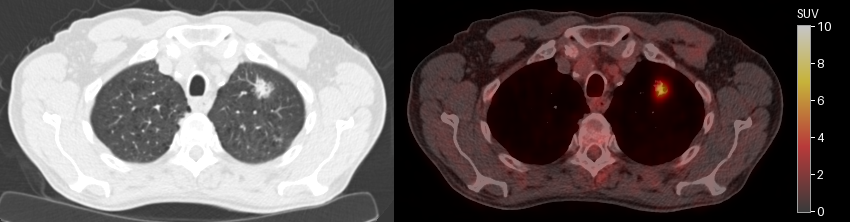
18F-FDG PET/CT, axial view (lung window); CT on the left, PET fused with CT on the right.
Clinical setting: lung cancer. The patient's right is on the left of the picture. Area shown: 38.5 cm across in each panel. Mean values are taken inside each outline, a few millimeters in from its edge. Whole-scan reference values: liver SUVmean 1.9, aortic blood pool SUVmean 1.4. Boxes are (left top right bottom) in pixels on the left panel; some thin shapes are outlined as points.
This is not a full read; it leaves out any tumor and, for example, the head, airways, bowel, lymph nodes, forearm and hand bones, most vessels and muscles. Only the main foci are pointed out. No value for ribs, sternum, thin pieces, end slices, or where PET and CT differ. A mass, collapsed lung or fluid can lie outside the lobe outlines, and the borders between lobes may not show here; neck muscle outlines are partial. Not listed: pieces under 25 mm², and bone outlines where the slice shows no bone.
Chest.
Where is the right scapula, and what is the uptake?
Outline 45,113 60,118 58,140 62,149 83,174 108,184 107,195 98,184 88,184 79,191 71,187 77,180 77,171 58,147 55,128 44,120; mean SUV 0.8.
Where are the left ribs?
At (247 45 277 67) and (298 82 312 102) and (305 112 315 133) and (212 136 220 151) and (279 146 300 165).
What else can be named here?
Upper lobe of the left lung: (207 62 304 164); mean SUV 0.6, well below the liver
Upper lobe of the right lung: (90 60 190 162); mean SUV 0.5, well below the liver
Right ribs: (128 42 156 64) and (85 79 101 101) and (84 122 92 142) and (172 136 178 148) and (102 154 129 171)
Left scapula: outline 350,118 352,126 340,133 337,148 316,175 317,181 326,190 314,194 306,184 300,183 286,186 280,192 282,182 294,182 308,176 330,155 337,138 337,121; mean SUV 0.8
Right paraspinal muscles: (156 166 192 188); mean SUV 0.8
Sternum: (167 25 232 47)
Left clavicle: (224 39 237 56)
Right clavicle: (166 42 180 56)
Left paraspinal muscles: (201 166 233 188); mean SUV 1.1
Vertebrae (parts of two levels): (185 114 210 125) and (168 128 218 175); mean SUV 1.6
A focus of increased uptake lies in the left lung field, in or next to the upper lobe of the left lung, at (255 79 271 100); SUV up to 6.3 here.